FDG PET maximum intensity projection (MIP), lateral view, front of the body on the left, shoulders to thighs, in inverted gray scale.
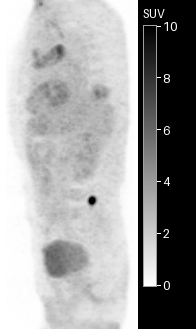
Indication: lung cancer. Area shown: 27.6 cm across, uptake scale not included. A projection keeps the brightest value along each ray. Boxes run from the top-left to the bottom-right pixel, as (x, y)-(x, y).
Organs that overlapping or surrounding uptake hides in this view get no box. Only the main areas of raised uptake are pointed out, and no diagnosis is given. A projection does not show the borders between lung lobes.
| Structure | Location | Uptake |
|---|---|---|
| heart | (24, 63)-(83, 119) | peak SUV 5.3 in this picture |
| liver | (24, 87)-(114, 161) | projected value about SUV 3.0 |
| urinary bladder | (41, 240)-(89, 279) | peak SUV 6.4 in this picture |
| kidney region | (68, 122)-(104, 187) | peak SUV 4.5 in this picture |
There is a focus of increased uptake at the level of the pelvis (peak over SUV 10, where the scale ends), at (87, 195)-(97, 206). An area of increased uptake lies at the level of the chest, covering (32, 43)-(66, 70); peak SUV 7.4 in this picture. There is a focus of increased uptake at the level of the chest (peak SUV 5.5 in this picture), at (91, 85)-(108, 99). Focal uptake at the level of the lower neck or upper chest, at (38, 1)-(44, 6): peak SUV 5.4 in this picture. There is a focus of increased uptake at the level of the lower neck or upper chest (peak SUV 3.7 in this picture), at (41, 0)-(43, 1). Focal uptake at the level of the chest, at (49, 21)-(57, 27): peak SUV 3.7 in this picture.